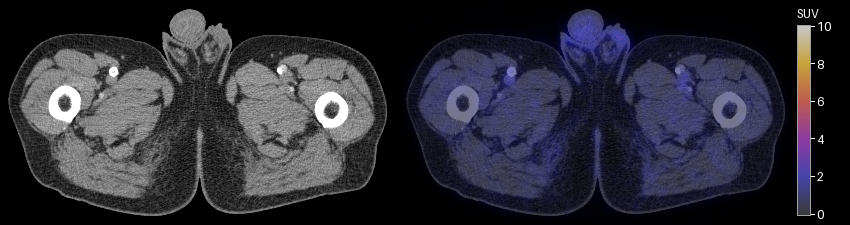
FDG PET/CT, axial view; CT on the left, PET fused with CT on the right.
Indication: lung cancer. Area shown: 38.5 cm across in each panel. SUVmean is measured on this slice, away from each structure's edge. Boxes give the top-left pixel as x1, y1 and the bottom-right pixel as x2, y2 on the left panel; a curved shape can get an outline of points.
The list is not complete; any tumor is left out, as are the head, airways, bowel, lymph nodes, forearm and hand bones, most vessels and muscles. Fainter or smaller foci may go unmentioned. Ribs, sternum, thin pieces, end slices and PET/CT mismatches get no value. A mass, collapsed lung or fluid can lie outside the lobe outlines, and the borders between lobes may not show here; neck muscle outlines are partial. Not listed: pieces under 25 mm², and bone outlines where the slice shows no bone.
Level of the upper thighs, below the pelvic bones.
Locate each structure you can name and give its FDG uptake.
Left gluteus maximus x1=253 y1=137 x2=340 y2=192: SUVmean 0.6. Right gluteus maximus, x1=56 y1=139 x2=141 y2=193, SUVmean 0.6. The left femur is at x1=315 y1=92 x2=348 y2=127, SUVmean 0.7. The right femur is at x1=48 y1=85 x2=80 y2=122, SUVmean 0.6.